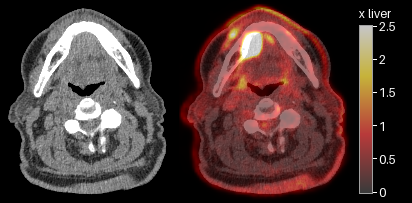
FDG PET/CT, axial slice; left: CT; right: fused PET/CT.
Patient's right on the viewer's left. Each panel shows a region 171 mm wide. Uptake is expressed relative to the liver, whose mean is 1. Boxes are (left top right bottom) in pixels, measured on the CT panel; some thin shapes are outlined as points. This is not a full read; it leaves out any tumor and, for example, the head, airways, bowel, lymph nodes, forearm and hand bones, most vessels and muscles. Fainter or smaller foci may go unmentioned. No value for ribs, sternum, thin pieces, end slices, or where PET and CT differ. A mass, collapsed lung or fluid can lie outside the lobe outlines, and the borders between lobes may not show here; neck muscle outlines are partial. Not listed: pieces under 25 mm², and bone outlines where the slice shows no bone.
Level of the upper cervical spine.
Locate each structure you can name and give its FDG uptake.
Cervical vertebrae (parts of two levels): (80 99 93 107) and (76 106 99 118) and (102 110 119 123) and (102 119 116 129) and (65 121 78 132) and (100 137 104 143)
There is a focus of increased uptake at the level of the upper neck, over 4 cm in front of the spine (peak above the display maximum of 2.5 x liver), at (60 31 83 61). There is a focus of increased uptake at the level of the upper neck, over 4 cm in front of the spine, right of the midline (peak above the display maximum of 2.5 x liver), at (50 28 59 39). Focal uptake at the level of the upper neck, over 4 cm in front of the spine, near the midline, at (87 35 94 42): up to 1.8 x liver. A focus of increased uptake lies at the level of the upper neck, over 4 cm in front of the spine, near the midline, at (76 7 111 23); up to 1.7 x liver. Focal uptake at the level of the upper neck, right of the midline, in front of the spine, at (59 78 65 87): up to 1.6 x liver. There is a focus of increased uptake at the level of the upper neck, left of the midline, in front of the spine (up to 1.6 x liver), at (103 78 108 83).